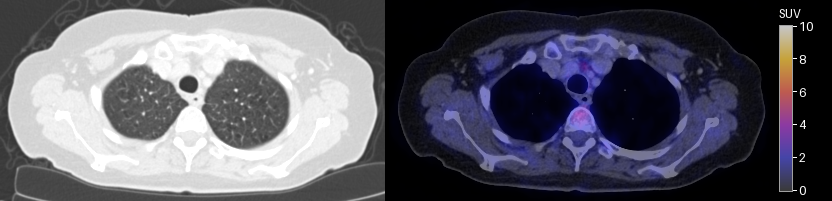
FDG PET/CT, transverse slice (lung window); left: CT; right: fused PET/CT.
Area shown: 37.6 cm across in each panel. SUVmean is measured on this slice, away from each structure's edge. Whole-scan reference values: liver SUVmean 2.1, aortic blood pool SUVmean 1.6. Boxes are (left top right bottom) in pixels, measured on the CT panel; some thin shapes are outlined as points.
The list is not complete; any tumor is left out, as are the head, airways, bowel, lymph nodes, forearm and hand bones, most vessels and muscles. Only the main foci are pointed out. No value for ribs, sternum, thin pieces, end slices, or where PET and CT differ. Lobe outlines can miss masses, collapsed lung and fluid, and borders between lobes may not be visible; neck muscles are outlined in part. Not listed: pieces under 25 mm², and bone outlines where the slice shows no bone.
The slice passes through the chest.
Structures:
- Left upper lobe: (202 59 289 149); SUVmean about 0.4, well below the liver
- Right upper lobe: (102 64 187 140); SUVmean about 0.4, well below the liver
- Left deep back muscles: (195 151 221 169); SUVmean about 0.8
- Right deep back muscles: (155 148 184 167); SUVmean about 0.8
- Left clavicle: (216 49 223 54)
- Right clavicle: (154 41 172 58); SUVmean about 1.8
- Left scapula: outline 325,117 329,119 329,124 319,128 310,144 292,159 286,167 286,175 276,177 266,170 255,170 259,165 275,167 290,159 310,139 317,120
- Right scapula: outline 58,110 69,113 76,131 94,151 102,155 125,155 131,160 114,159 108,161 102,170 94,168 92,153 76,136 71,125 65,119 56,119
- Sternum: (168 35 222 53)
- Vertebrae (parts of two levels): (176 107 206 132) and (198 139 206 143) and (173 141 204 170) and (210 147 221 157); SUVmean about 2.8
- Right ribs: (122 51 146 67) and (91 88 100 109) and (104 130 120 143)
- Left ribs: (239 45 255 61) and (279 76 291 89) and (289 116 297 133) and outline 211,137 236,150 278,149 267,157 250,160 223,153